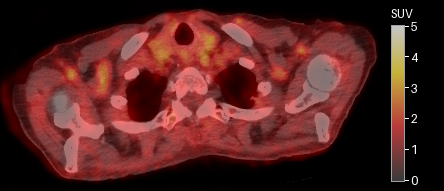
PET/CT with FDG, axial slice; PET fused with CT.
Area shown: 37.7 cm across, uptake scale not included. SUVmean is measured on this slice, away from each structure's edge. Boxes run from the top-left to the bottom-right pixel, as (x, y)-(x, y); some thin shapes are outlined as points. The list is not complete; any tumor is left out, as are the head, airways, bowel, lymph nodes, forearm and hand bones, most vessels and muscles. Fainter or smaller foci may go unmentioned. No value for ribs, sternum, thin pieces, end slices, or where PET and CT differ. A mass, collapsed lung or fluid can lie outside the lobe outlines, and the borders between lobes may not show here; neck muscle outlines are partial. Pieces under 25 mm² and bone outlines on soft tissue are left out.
The slice passes through the thoracic inlet.
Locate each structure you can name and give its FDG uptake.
[{"structure": "upper lobe of the left lung", "location": "(219, 64)-(256, 108)", "uptake": "mean SUV 0.7"}, {"structure": "upper lobe of the right lung", "location": "(127, 74)-(163, 120)", "uptake": "mean SUV 0.7"}, {"structure": "left lobe of the thyroid", "location": "(196, 36)-(206, 54)"}, {"structure": "right lobe of the thyroid", "location": "(162, 32)-(173, 53)"}, {"structure": "left paraspinal muscles", "location": "(200, 118)-(226, 142)", "uptake": "mean SUV 1.6"}, {"structure": "right paraspinal muscles", "location": "(164, 121)-(192, 146)", "uptake": "mean SUV 1.5"}, {"structure": "left clavicle", "location": "(222, 23)-(252, 47)", "uptake": "mean SUV 0.7"}, {"structure": "right clavicle", "location": "(121, 32)-(147, 60)", "uptake": "mean SUV 0.7"}, {"structure": "left humerus", "location": "(306, 54)-(341, 93)", "uptake": "mean SUV 0.5"}, {"structure": "right humerus", "location": "(52, 91)-(72, 112)"}, {"structure": "left scapula", "location": "(285, 81)-(329, 113) and (314, 112)-(329, 141)", "uptake": "mean SUV 0.8"}, {"structure": "right scapula", "location": "(53, 103)-(103, 171)", "uptake": "mean SUV 1.0"}, {"structure": "vertebrae (parts of three levels)", "location": "(179, 68)-(197, 75) and (175, 75)-(206, 98) and (196, 100)-(212, 117) and (173, 102)-(191, 115) and (209, 104)-(227, 122) and (164, 112)-(181, 129)", "uptake": "mean SUV 1.7"}, {"structure": "right ribs", "location": "(125, 69)-(138, 79) and (169, 82)-(173, 89) and (112, 97)-(126, 108) and (114, 110)-(167, 132)"}, {"structure": "left ribs", "location": "(239, 59)-(253, 68) and (257, 83)-(269, 95) and (222, 104)-(270, 119)"}]